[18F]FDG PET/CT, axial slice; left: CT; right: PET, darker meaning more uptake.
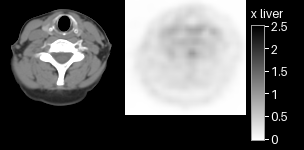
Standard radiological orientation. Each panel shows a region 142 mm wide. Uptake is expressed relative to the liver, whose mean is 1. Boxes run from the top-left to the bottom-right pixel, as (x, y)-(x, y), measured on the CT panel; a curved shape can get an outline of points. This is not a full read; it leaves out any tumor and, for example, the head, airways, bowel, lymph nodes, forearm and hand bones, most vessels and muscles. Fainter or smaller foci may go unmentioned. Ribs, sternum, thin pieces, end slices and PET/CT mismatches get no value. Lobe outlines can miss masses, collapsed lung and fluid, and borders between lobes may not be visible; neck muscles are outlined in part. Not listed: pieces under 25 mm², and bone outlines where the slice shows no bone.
Level of the lower cervical spine.
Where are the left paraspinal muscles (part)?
At (67, 71)-(78, 82).
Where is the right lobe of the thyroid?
At (43, 24)-(48, 32).
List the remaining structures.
Right paraspinal muscles (part): (37, 69)-(51, 82)
Cervical vertebrae (parts of two levels): outline (57, 40) (72, 44) (80, 40) (80, 45) (86, 48) (80, 52) (83, 57) (66, 68) (60, 85) (57, 83) (57, 68) (49, 61) (41, 59) (51, 57) (57, 63) (64, 64) (73, 56) (71, 51) (48, 52) (49, 44) (41, 47) and (36, 53)-(50, 57)